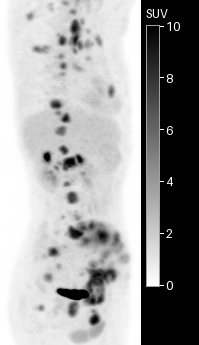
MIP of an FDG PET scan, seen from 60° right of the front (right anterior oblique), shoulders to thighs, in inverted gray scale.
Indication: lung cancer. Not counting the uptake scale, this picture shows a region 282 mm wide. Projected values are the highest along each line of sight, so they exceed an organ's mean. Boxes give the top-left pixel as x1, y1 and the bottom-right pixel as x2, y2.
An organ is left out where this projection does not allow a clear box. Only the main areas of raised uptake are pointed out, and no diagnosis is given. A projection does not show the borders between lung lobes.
The right kidney is at x1=31 y1=142 x2=69 y2=192, peak above SUV 10, the top of the scale. Left kidney x1=64 y1=145 x2=96 y2=194: peak above SUV 10, the top of the scale. Urinary bladder, x1=47 y1=278 x2=103 y2=306, peak above SUV 10, the top of the scale.
Focal uptake over the spine, at x1=56 y1=155 x2=78 y2=171: peak above SUV 10, the top of the scale. A focus of increased uptake lies over the left femur, at x1=88 y1=311 x2=101 y2=326; peak above SUV 10, the top of the scale. Increased uptake over the left hip bone covers x1=75 y1=220 x2=122 y2=248 (peak above SUV 10, the top of the scale). An area of increased uptake lies in the chest, right of the midline, covering x1=67 y1=18 x2=83 y2=54; peak SUV 9.8 in this picture. An area of increased uptake lies over the left hip bone, covering x1=83 y1=262 x2=117 y2=305; peak SUV 9.8 in this picture. There is a focus of increased uptake over the spine (peak SUV 9.6 in this picture), at x1=59 y1=112 x2=71 y2=123.